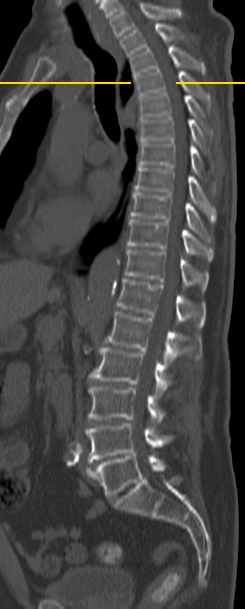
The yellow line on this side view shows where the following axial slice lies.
The line crosses the T4 vertebral body.
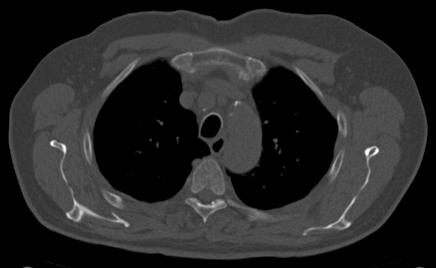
CT, axial slice, bone window.
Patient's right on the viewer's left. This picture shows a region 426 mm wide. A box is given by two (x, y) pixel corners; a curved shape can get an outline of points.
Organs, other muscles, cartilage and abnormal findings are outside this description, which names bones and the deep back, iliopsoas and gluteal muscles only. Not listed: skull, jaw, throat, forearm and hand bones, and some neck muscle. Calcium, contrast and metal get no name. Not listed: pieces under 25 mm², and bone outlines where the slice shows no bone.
T4 vertebra: (191, 158)-(224, 194) and (185, 198)-(226, 220). The left 2nd rib is at (294, 68)-(323, 99). Left 3rd rib at (338, 112)-(346, 136). Left 4th rib at (328, 151)-(343, 182). Left 5th rib at (227, 195)-(272, 219). Right 2nd rib: (102, 60)-(136, 97). Right 3rd rib: (84, 132)-(92, 163). Right 4th rib: (104, 191)-(124, 208). The sternum is at (191, 47)-(247, 75). Left scapula: outline (370, 146) (376, 146) (378, 152) (369, 160) (368, 180) (346, 213) (350, 224) (342, 229) (313, 229) (304, 234) (310, 227) (325, 226) (335, 221) (359, 191) (367, 174) (364, 151). The right scapula is at outline (51, 140) (66, 146) (62, 169) (76, 199) (105, 218) (117, 215) (128, 223) (127, 226) (89, 215) (75, 221) (66, 215) (72, 206) (72, 195) (60, 170) (62, 152) (51, 146). The left deep back muscles are at (210, 211)-(247, 234). The right deep back muscles are at (165, 208)-(200, 231).